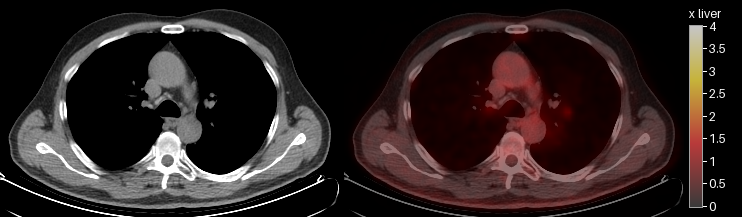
PET/CT with FDG, axial view; left: CT; right: fused PET/CT.
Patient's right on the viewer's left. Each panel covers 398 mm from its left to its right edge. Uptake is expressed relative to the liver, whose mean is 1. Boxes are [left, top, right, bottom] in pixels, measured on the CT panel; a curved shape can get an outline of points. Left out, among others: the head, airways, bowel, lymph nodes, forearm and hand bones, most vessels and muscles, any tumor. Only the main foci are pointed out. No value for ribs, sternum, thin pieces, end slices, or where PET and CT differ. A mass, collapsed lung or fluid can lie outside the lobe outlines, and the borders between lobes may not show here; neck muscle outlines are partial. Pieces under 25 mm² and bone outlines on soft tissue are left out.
Thoracic level.
Structures:
- Left lower lobe: [187, 130, 263, 173]; mean uptake 0.3 times the liver's
- Right lower lobe: [82, 123, 162, 168]; mean uptake 0.3 times the liver's
- Left upper lobe: [172, 32, 276, 147]; mean uptake 0.2 times the liver's
- Right upper lobe: [67, 34, 169, 147]; mean uptake 0.2 times the liver's
- Aorta: [150, 51, 185, 86] and [177, 117, 201, 143]; mean uptake 0.8 times the liver's
- Left deep back muscles: [169, 175, 197, 191]; mean uptake 0.3 times the liver's
- Right deep back muscles: [128, 171, 160, 189]; mean uptake 0.3 times the liver's
- Left scapula: outline 301,133 305,137 304,141 292,145 281,158 269,167 242,179 244,175 254,170 263,169 271,164
- Right scapula: outline 39,143 49,146 72,168 86,174 94,174 97,177 90,177 69,168 52,152 40,152 36,147
- Sternum: [161, 25, 183, 33]
- Vertebrae (parts of two levels): outline 167,132 177,136 178,160 191,172 193,179 175,171 164,173 151,168 139,171 144,164 156,157 158,140 and [162, 174, 168, 187]
- Right ribs: [99, 36, 120, 46] and [65, 65, 77, 80] and [60, 101, 66, 119] and outline 72,144 75,144 93,163 97,172 88,167 78,157 72,148 and [140, 148, 154, 163]
- Left ribs: [229, 35, 245, 43] and [265, 63, 278, 86] and [268, 116, 277, 143] and outline 182,150 195,166 213,175 225,175 248,167 233,180 211,180 192,171 181,159